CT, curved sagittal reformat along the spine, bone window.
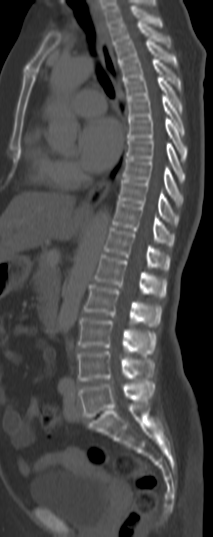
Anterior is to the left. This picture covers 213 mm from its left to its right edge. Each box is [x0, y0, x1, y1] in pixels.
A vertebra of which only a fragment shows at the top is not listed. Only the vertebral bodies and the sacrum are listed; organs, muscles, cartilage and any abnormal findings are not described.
[{"structure": "T1", "location": "[106, 9, 121, 23]"}, {"structure": "T2", "location": "[110, 26, 127, 41]"}, {"structure": "T3", "location": "[116, 43, 135, 59]"}, {"structure": "T4", "location": "[122, 60, 142, 77]"}, {"structure": "T5", "location": "[125, 81, 147, 97]"}, {"structure": "T6", "location": "[128, 99, 149, 116]"}, {"structure": "T7", "location": "[129, 120, 152, 137]"}, {"structure": "T8", "location": "[128, 141, 152, 158]"}, {"structure": "T9", "location": "[124, 160, 151, 179]"}, {"structure": "T10", "location": "[120, 182, 147, 203]"}, {"structure": "T11", "location": "[114, 204, 142, 227]"}, {"structure": "T12", "location": "[106, 231, 133, 254]"}, {"structure": "L1", "location": "[97, 257, 125, 284]"}, {"structure": "L2", "location": "[86, 287, 117, 313]"}, {"structure": "L3", "location": "[80, 318, 112, 344]"}, {"structure": "L4", "location": "[78, 353, 110, 380]"}, {"structure": "L5", "location": "[80, 384, 112, 416]"}, {"structure": "sacrum and coccyx", "location": "[89, 405, 175, 524]"}]